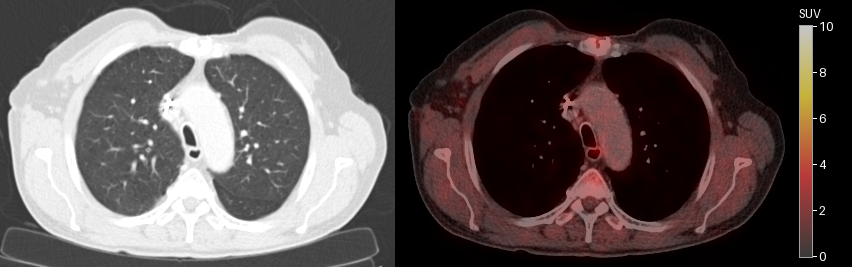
[18F]FDG PET/CT, transverse slice (lung window); left: CT; right: fused PET/CT.
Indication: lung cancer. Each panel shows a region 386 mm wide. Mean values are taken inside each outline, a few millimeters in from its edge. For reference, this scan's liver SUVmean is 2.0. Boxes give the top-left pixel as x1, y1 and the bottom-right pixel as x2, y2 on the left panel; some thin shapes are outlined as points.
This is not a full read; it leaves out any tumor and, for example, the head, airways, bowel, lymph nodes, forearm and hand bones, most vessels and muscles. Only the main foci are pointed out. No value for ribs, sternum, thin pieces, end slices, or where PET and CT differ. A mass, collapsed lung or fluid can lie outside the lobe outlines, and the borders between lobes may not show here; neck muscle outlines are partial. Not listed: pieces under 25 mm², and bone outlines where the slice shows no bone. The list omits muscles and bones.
Chest.
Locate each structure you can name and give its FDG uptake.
Left lower lobe, x1=214 y1=184 x2=283 y2=220, SUVmean 0.3, well below the liver. Left upper lobe x1=204 y1=55 x2=309 y2=200: SUVmean 0.4, well below the liver. Right upper lobe x1=74 y1=46 x2=193 y2=216: SUVmean 0.4, well below the liver. The aorta is at x1=181 y1=86 x2=232 y2=168, SUVmean 1.4, below the liver.